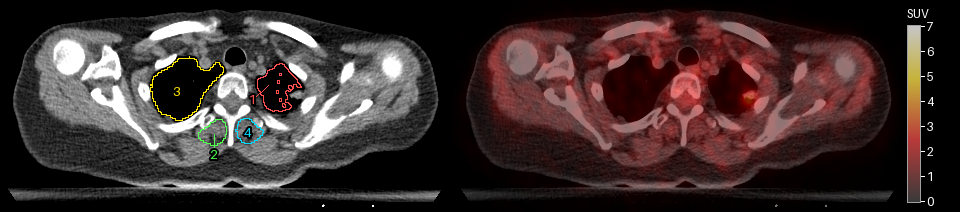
PET/CT with FDG, axial view; left: CT; right: fused PET/CT.
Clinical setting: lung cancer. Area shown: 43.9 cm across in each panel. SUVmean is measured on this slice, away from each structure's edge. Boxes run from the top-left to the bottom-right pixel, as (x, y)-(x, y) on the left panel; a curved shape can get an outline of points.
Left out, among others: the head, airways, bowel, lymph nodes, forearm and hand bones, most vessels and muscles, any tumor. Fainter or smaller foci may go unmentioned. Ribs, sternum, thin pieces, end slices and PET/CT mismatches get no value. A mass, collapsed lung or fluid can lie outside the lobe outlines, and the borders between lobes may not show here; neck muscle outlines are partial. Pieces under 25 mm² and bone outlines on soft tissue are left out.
Level of the thoracic inlet.
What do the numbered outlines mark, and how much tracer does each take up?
1: left upper lobe, SUVmean 0.7
2: right deep back muscles, SUVmean 1.3
3: right upper lobe, SUVmean 0.7
4: left deep back muscles, SUVmean 1.2
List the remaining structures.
Left clavicle: outline (269, 22) (287, 24) (302, 31) (316, 43) (318, 48) (267, 27) (266, 24); SUVmean 0.7
Right clavicle: (149, 22)-(214, 40); SUVmean 1.0
Left humerus: (378, 52)-(403, 81); SUVmean 0.7
Right humerus: (52, 39)-(85, 75); SUVmean 0.6
Left scapula: outline (363, 100) (372, 103) (367, 109) (347, 117) (334, 132) (307, 146) (297, 145) (309, 132) (314, 116) (326, 102) (335, 101) (325, 113) (332, 117) (352, 112) and (341, 61)-(374, 85); SUVmean 1.0
Right scapula: outline (111, 83) (124, 97) (126, 109) (156, 143) (154, 148) (150, 148) (142, 136) (113, 110) (91, 96) (96, 87) (107, 96) and (82, 45)-(119, 80); SUVmean 0.9
Vertebrae (parts of two levels): (218, 73)-(246, 97) and (215, 106)-(223, 109) and (215, 107)-(249, 145) and (201, 115)-(214, 128) and (253, 118)-(262, 126); SUVmean 2.1
Right ribs: (155, 55)-(176, 69) and (140, 84)-(149, 100) and outline (206, 108) (203, 117) (191, 128) (166, 131) (160, 126) (164, 124) (169, 126) (185, 121)
Left ribs: (289, 62)-(305, 80) and (301, 98)-(314, 112) and (264, 116)-(285, 128)